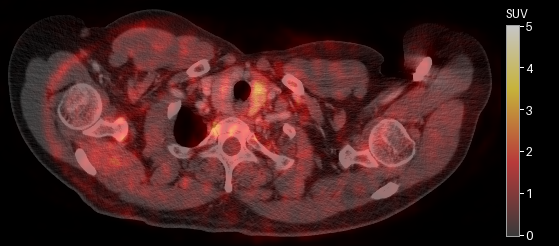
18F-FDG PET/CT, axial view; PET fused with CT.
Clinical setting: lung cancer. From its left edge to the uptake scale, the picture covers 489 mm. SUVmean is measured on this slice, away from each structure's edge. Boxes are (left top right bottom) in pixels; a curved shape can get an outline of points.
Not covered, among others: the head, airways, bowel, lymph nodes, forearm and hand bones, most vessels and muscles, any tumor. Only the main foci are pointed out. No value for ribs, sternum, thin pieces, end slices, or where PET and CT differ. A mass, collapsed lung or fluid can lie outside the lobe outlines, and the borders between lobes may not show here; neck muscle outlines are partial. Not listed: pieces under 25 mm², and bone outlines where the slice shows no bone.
The slice passes through the thoracic inlet.
[{"structure": "right upper lobe", "location": "(175 109 205 146)"}, {"structure": "left thyroid lobe", "location": "(240 69 266 109)", "uptake": "SUVmean 2.6"}, {"structure": "right thyroid lobe", "location": "(212 69 239 105)", "uptake": "SUVmean 1.5"}, {"structure": "left deep back muscles", "location": "(235 163 265 191)", "uptake": "SUVmean 0.8"}, {"structure": "right deep back muscles", "location": "(192 158 223 188)", "uptake": "SUVmean 0.7"}, {"structure": "left clavicle", "location": "(282 74 304 95)"}, {"structure": "right clavicle", "location": "(186 60 209 77)"}, {"structure": "left humerus", "location": "(368 119 414 167)", "uptake": "SUVmean 0.9"}, {"structure": "right humerus", "location": "(57 83 101 131)", "uptake": "SUVmean 0.8"}, {"structure": "left scapula", "location": "(339 144 379 167) and (372 183 399 198)", "uptake": "SUVmean 0.9"}, {"structure": "right scapula", "location": "(82 117 127 140) and (75 149 95 174)", "uptake": "SUVmean 1.2"}, {"structure": "vertebrae (parts of two levels)", "location": "(217 117 248 136) and outline 220,135 230,135 220,147 224,154 233,157 240,151 240,141 234,136 240,135 245,146 259,160 241,160 233,167 230,191 224,188 226,169 223,163 216,156 200,156 204,150 217,145"}, {"structure": "right ribs", "location": "(167 101 180 117) and (200 129 216 145) and (169 144 188 157)"}, {"structure": "left ribs", "location": "(283 124 294 137) and outline 251,133 256,141 272,154 282,155 293,160 291,165 287,168 277,168 273,159 249,143 248,137"}]